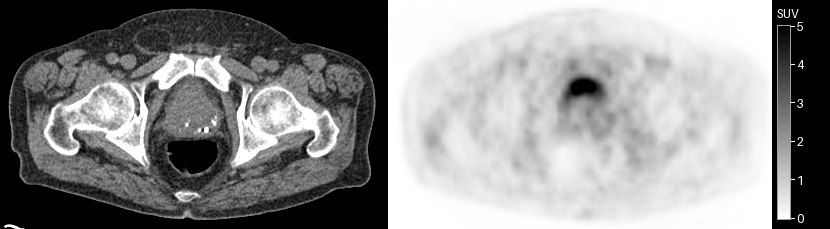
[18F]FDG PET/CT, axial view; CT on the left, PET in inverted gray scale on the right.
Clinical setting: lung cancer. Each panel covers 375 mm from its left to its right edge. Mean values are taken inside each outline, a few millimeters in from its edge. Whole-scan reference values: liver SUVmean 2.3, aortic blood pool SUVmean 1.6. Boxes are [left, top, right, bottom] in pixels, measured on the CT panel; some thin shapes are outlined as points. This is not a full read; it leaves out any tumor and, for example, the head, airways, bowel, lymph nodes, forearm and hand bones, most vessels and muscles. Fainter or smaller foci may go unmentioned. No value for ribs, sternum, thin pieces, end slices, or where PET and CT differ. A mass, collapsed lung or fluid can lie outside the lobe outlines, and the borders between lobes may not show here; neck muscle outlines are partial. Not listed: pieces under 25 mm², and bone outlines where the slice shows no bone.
The slice passes through the pelvis.
Structures:
- Bladder: [185, 83, 200, 88]
- Left femoral artery: [267, 59, 278, 71]
- Right femoral artery: [107, 53, 116, 63]
- Left femoral vein: [251, 56, 266, 71]
- Right femoral vein: [119, 55, 135, 68]
- Left gluteus maximus: [208, 153, 347, 206]; mean SUV 0.6
- Right gluteus maximus: [39, 153, 166, 206]; mean SUV 0.6
- Left iliopsoas muscle: [281, 67, 310, 100]; mean SUV 0.8
- Right iliopsoas muscle: [79, 62, 109, 83]; mean SUV 0.9
- Left acetabulum and ischium: outline 244,86 250,89 244,111 257,126 276,135 276,141 246,162 233,166 231,163 241,140 237,109 241,105; mean SUV 1.5
- Left pubis: [196, 56, 230, 91]; mean SUV 1.7
- Right acetabulum and ischium: [107, 82, 147, 165]; mean SUV 1.0
- Right pubis: [151, 53, 193, 89]; mean SUV 1.7
- Coccyx or lowest sacrum: [176, 192, 196, 200]
- Left femur: [250, 86, 338, 157]; mean SUV 0.6
- Right femur: [43, 82, 134, 154]; mean SUV 0.7